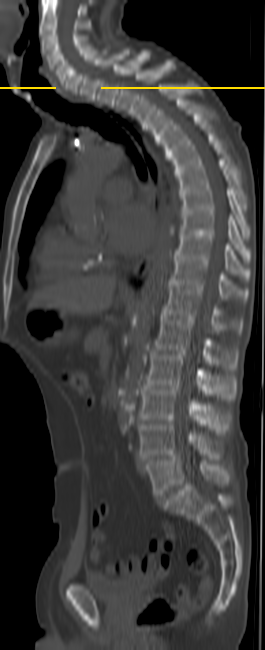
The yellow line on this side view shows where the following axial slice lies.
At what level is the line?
The line crosses the C7 vertebral body.
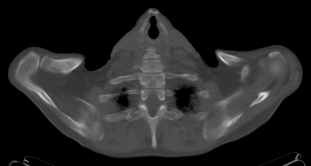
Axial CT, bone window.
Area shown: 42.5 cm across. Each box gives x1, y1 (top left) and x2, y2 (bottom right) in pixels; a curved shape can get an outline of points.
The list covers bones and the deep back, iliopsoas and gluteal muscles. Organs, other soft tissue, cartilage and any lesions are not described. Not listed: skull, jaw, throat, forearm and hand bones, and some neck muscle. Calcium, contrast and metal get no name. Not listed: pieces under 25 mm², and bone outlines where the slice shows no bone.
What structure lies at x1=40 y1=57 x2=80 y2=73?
Right clavicle.
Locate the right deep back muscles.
At x1=128 y1=119 x2=148 y2=142.
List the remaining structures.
Right scapula: outline 30,54 39,58 39,65 32,79 62,112 75,121 83,113 82,102 93,105 99,110 102,137 94,138 84,135 70,127 54,108 20,82 16,77 17,68 19,63
Left 2nd rib: x1=198 y1=91 x2=208 y2=98 and x1=165 y1=90 x2=172 y2=95
Left scapula: outline 266,90 270,90 270,94 250,107 225,133 215,138 204,135 205,119 217,117 215,103 238,94 227,104 230,112 235,115 248,107 260,92 and x1=267 y1=52 x2=287 y2=76 and x1=241 y1=65 x2=249 y2=76
Part of C6: x1=144 y1=48 x2=158 y2=58
Left deep back muscles: x1=158 y1=120 x2=177 y2=142
Part of T2: x1=141 y1=90 x2=149 y2=100 and x1=157 y1=89 x2=164 y2=100
Part of T1: x1=139 y1=73 x2=164 y2=88
Left clavicle: x1=218 y1=53 x2=242 y2=65
C7 vertebra: x1=132 y1=60 x2=164 y2=72
Right 3rd rib: outline 135,107 137,108 129,112 123,118 116,120 107,120 105,118 105,116 108,114 112,115 120,113
Right 1st rib: x1=111 y1=74 x2=136 y2=84
Left 1st rib: x1=166 y1=72 x2=196 y2=80
Right 2nd rib: x1=99 y1=94 x2=113 y2=101 and x1=128 y1=87 x2=139 y2=94
Left 3rd rib: x1=170 y1=108 x2=184 y2=117 and x1=191 y1=113 x2=203 y2=119
Part of T3: outline 141,105 145,107 147,115 151,118 157,115 161,106 176,117 173,120 161,115 156,119 156,146 154,147 145,114 131,121 128,120 130,114 139,110